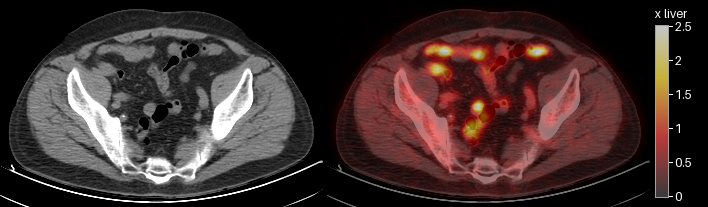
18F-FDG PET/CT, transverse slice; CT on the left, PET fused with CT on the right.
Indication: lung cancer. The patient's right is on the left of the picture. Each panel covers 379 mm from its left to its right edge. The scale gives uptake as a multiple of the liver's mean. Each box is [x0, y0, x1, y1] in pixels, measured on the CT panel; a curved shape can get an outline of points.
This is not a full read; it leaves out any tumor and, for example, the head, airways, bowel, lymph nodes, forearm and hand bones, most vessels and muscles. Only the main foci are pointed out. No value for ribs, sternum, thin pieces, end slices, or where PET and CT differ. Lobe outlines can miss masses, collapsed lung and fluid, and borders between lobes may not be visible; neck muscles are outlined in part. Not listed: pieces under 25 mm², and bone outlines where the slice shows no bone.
Pelvic level.
Left external iliac artery at [197, 89, 205, 95]. Right external iliac artery: [114, 94, 124, 99]. The left external iliac vein is at [199, 94, 207, 108]. Right iliac vein at [113, 101, 119, 108]. Left gluteus maximus outline 278,129 284,131 284,140 276,152 240,163 209,178 198,179 198,173 230,152: mean uptake 0.3 times the liver's. Right gluteus maximus, outline 39,131 66,138 113,165 120,177 111,177 58,158 42,146 37,137, mean uptake 0.4 times the liver's. The left gluteus medius is at outline 274,79 283,84 290,100 287,121 262,135 228,147 228,142 240,129 269,105 272,97 271,83, mean uptake 0.4 times the liver's. Right gluteus medius, outline 41,78 47,81 51,105 91,139 91,143 63,132 43,131 35,126 30,116 29,102 32,89, mean uptake 0.4 times the liver's. The left gluteus minimus is at outline 261,76 271,78 266,102 251,118 236,126 236,121 255,101 257,81, mean uptake 0.3 times the liver's. Right gluteus minimus, outline 53,73 62,77 65,97 83,119 86,128 72,121 55,103 51,93, mean uptake 0.5 times the liver's. Left iliopsoas, outline 250,57 257,58 261,62 260,66 246,69 231,91 221,101 216,102 211,95 214,79, mean uptake 0.4 times the liver's. Right iliopsoas, [62, 59, 109, 103], mean uptake 0.4 times the liver's. Left ilium, outline 247,69 252,74 251,104 222,138 210,143 207,158 200,163 200,154 212,133 214,111 233,92, mean uptake 0.5 times the liver's. The right ilium is at outline 74,69 86,93 106,111 116,126 119,137 118,160 112,160 108,156 85,119 69,103 67,78, mean uptake 0.7 times the liver's. Sacrum outline 117,124 128,149 127,157 134,166 138,167 151,158 165,160 178,169 187,165 197,154 200,164 194,177 187,181 182,176 173,175 158,183 141,172 123,172: mean uptake 0.4 times the liver's.
Further areas of uptake in the abdomen or pelvis: [204, 49, 216, 55], [112, 48, 121, 54], [148, 103, 154, 109] and [148, 52, 154, 57]; highest among them: peak above 2.5 times the liver's mean, the top of the scale.